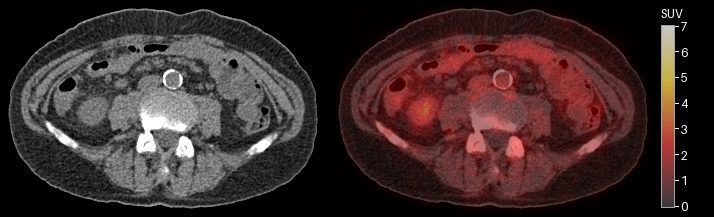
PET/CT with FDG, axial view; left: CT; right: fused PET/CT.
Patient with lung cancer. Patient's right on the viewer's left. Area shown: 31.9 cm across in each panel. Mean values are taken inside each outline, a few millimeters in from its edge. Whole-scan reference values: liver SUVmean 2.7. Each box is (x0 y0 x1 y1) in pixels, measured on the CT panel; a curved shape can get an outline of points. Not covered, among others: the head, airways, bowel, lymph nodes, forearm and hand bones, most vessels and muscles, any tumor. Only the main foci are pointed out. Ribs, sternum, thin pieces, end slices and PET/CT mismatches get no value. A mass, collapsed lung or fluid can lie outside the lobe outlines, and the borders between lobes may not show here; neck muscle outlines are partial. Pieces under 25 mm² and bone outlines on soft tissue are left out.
Lower abdomen, at the iliac crests.
[{"structure": "right kidney", "location": "(79 97 107 124)", "uptake": "SUVmean about 2.8, similar to the liver"}, {"structure": "aorta", "location": "(163 69 181 88)", "uptake": "SUVmean about 1.6, below the liver"}, {"structure": "inferior vena cava", "location": "(139 74 159 88)"}, {"structure": "left deep back muscles", "location": "(171 154 224 193)", "uptake": "SUVmean about 1.0"}, {"structure": "right deep back muscles", "location": "(107 151 156 190)", "uptake": "SUVmean about 1.0"}, {"structure": "left psoas", "location": "(197 96 219 135)", "uptake": "SUVmean about 1.2"}, {"structure": "right psoas", "location": "(108 93 139 128)", "uptake": "SUVmean about 1.1"}, {"structure": "left ilium", "location": "(245 133 276 155)"}, {"structure": "right ilium", "location": "(45 120 78 149)"}, {"structure": "vertebrae (parts of two levels)", "location": "outline 142,114 153,119 173,119 182,123 184,130 151,128 149,132 152,139 143,142 139,152 136,149 137,140 145,132 and (179 136 193 156) and (143 142 155 150) and (177 145 186 155)"}]